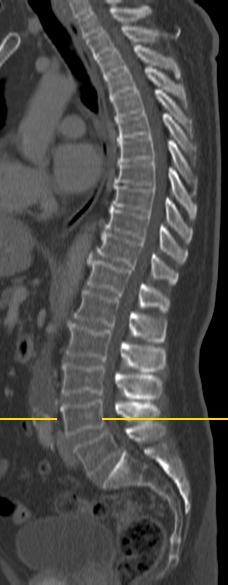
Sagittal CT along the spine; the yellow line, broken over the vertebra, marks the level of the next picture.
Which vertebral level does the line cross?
The slice is at L4.
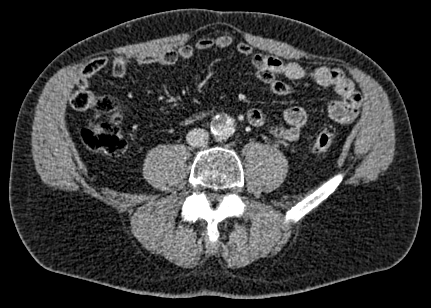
Transverse CT slice, soft-tissue window.
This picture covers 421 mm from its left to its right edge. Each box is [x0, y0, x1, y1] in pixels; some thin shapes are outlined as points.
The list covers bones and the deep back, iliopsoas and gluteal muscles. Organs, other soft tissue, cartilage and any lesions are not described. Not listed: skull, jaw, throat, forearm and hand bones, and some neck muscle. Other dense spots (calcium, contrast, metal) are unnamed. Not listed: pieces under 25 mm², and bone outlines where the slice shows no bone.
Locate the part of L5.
At [230, 195, 244, 213] and [182, 195, 196, 214].
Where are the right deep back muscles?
At [134, 206, 205, 263].
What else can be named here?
Right psoas: [145, 144, 187, 188]
Left ilium: outline 337,174 342,175 341,180 332,193 296,222 285,222 286,212 291,207
Left psoas: [243, 143, 285, 189]
Left deep back muscles: [222, 210, 285, 265]
L4 vertebra: [190, 147, 242, 188] and [186, 195, 238, 239]